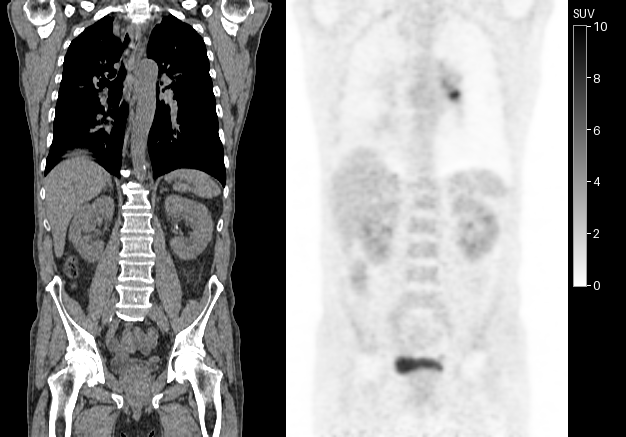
FDG PET/CT, coronal reformat; left: CT; right: PET, darker meaning more uptake.
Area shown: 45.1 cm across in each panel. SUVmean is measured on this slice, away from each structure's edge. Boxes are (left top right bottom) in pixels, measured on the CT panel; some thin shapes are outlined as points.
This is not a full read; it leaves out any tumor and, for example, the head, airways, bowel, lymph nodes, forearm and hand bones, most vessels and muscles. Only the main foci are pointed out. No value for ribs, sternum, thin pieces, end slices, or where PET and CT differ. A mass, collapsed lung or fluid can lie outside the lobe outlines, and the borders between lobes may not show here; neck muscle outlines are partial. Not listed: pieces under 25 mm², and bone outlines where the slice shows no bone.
The plane lies in the middle of the trunk.
On this slice:
- Left adrenal gland: (160 188 166 192)
- Right adrenal gland: (104 180 112 188)
- Urinary bladder: (110 358 157 372); peak SUV 8.0 in this picture
- Left kidney: (165 195 212 258); SUVmean 2.6
- Right kidney: (68 195 113 262); SUVmean 2.5
- Liver: (46 154 109 256); SUVmean 2.0
- Left lower lobe: (148 84 224 185); SUVmean 0.3
- Right lower lobe: (45 99 127 175); SUVmean 0.7
- Right middle lobe: (55 111 75 119)
- Left upper lobe: (147 15 214 102); SUVmean 0.4
- Right upper lobe: (55 17 122 112); SUVmean 0.6
- Spleen: (165 169 219 198); SUVmean 1.8
- Aorta: (130 60 157 179); SUVmean 1.8
- Left iliac vein: (148 302 167 331); SUVmean 1.7
- Right iliac vein: (102 296 116 323); SUVmean 1.8
- Left gluteus medius: (215 294 230 359); SUVmean 1.0
- Right gluteus medius: (34 294 53 374); SUVmean 0.9
- Left gluteus minimus: (203 313 219 361); SUVmean 1.0
- Right gluteus minimus: (49 308 66 367); SUVmean 0.9
- Left iliopsoas: outline 154,219 158,223 164,247 169,255 169,260 177,279 180,294 179,310 182,311 189,300 198,298 204,287 207,287 208,291 207,301 202,310 192,322 179,331 174,329 170,322 170,317 156,290 156,270 154,269 156,251 153,245 154,236 156,235 156,229 153,226; SUVmean 0.9
- Right iliopsoas: outline 117,221 119,240 117,273 108,301 97,319 94,331 91,333 69,314 64,305 62,291 65,291 81,308 86,309 88,307 89,291 95,277 97,263 107,245 109,234; SUVmean 1.0
- Left ilium and acetabulum: outline 211,276 216,276 222,288 216,296 203,326 200,342 204,353 202,357 197,357 196,355 184,355 181,357 175,366 178,374 182,377 181,380 174,378 171,382 167,382 168,362 172,355 175,338 181,330 199,316 205,307 209,297 208,283; SUVmean 1.4
- Left inferior pubic (ischiopubic) ramus and ischium: (152 394 161 408)
- Right ilium and acetabulum: outline 54,276 58,276 61,281 61,303 66,312 94,339 95,350 102,368 103,383 92,382 96,373 90,361 80,357 69,359 66,355 67,347 69,346 66,328 52,294 49,290 46,290 49,281; SUVmean 1.4
- Right inferior pubic (ischiopubic) ramus and ischium: (111 394 122 408)
- Sacrum: (117 313 142 320)
- Left clavicle: (182 0 195 8); SUVmean 1.1
- Right clavicle: (81 0 92 10); SUVmean 0.6
- Left femur: (175 353 221 436); SUVmean 0.8
- Right femur: (48 354 95 436); SUVmean 0.8
- Left humerus: (221 0 252 23); SUVmean 0.7
- Right humerus: (24 0 54 25); SUVmean 0.5
- Left scapula: (221 15 237 35) and (202 6 211 16); SUVmean 1.1
- Right scapula: (37 19 54 38) and (65 6 73 16); SUVmean 1.1
- Vertebrae (parts of 10 levels): (130 0 147 3) and (126 4 149 18) and (132 19 144 23) and (121 171 125 172) and (121 171 129 175) and (126 182 139 187) and (121 184 124 187) and (121 188 150 207) and (121 214 153 232) and (119 236 153 256) and (118 261 153 282) and (116 285 152 307); SUVmean 1.9
- Right ribs: outline 108,6 110,6 111,8 116,8 114,10 109,10 106,14 95,20 96,13 100,9 107,8 and (74 28 83 35) and (63 41 69 48) and (58 56 62 65) and (55 75 61 83) and (52 92 57 100) and (48 109 54 121) and (48 133 51 145) and (41 158 45 170) and (40 188 44 198) and (44 219 49 230)
- Left ribs: (153 6 156 8) and (168 9 183 18) and (193 24 202 33) and (203 38 209 44) and (207 51 212 59) and (209 69 214 78) and (213 86 218 95) and (215 105 221 117) and (219 129 223 143) and (224 156 228 166) and (224 186 227 196) and (217 219 221 230)
Focal uptake in the chest, left of the midline, next to the aorta and the left lower lobe, at (157 75 174 102): peak SUV 7.6 in this picture.